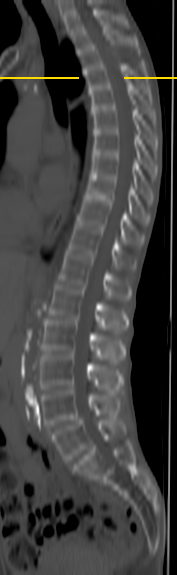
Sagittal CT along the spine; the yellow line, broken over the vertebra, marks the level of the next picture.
Level: T4.
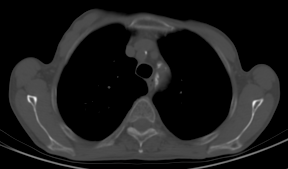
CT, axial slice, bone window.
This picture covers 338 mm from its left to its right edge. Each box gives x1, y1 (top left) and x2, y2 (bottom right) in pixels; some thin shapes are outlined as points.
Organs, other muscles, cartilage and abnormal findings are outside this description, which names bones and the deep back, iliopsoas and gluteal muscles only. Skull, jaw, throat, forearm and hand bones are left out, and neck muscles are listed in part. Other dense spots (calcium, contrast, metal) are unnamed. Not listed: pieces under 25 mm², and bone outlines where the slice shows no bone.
[{"structure": "T4 vertebra", "location": "x1=129 y1=98 x2=154 y2=122 and x1=127 y1=128 x2=158 y2=145"}, {"structure": "left 2nd rib", "location": "x1=216 y1=48 x2=230 y2=74"}, {"structure": "left 3rd rib", "location": "x1=230 y1=98 x2=235 y2=116"}, {"structure": "left 4th rib", "location": "x1=198 y1=132 x2=216 y2=144"}, {"structure": "right 2nd rib", "location": "x1=65 y1=32 x2=87 y2=61"}, {"structure": "right 3rd rib", "location": "x1=52 y1=89 x2=55 y2=108"}, {"structure": "right 4th rib", "location": "x1=61 y1=125 x2=75 y2=140"}, {"structure": "right 5th rib", "location": "x1=100 y1=126 x2=123 y2=146"}, {"structure": "sternum", "location": "x1=132 y1=17 x2=171 y2=30"}, {"structure": "left scapula", "location": "outline 256,99 263,100 254,112 251,122 239,137 240,146 235,149 224,147 210,150 211,146 229,141 241,132 251,117 252,102"}, {"structure": "right scapula", "location": "outline 28,95 33,95 37,99 36,113 43,127 52,138 71,148 72,152 53,149 48,146 49,138 37,121 33,107 27,100"}, {"structure": "left deep back muscles", "location": "x1=144 y1=138 x2=167 y2=152"}, {"structure": "right deep back muscles", "location": "x1=115 y1=137 x2=137 y2=151"}]